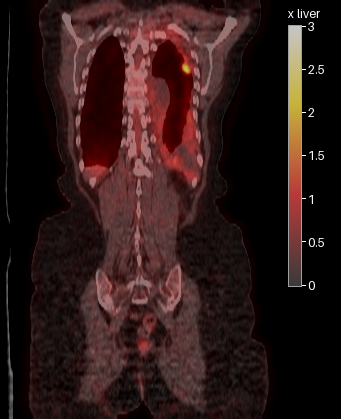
[18F]FDG PET/CT, coronal reformat; PET fused with CT.
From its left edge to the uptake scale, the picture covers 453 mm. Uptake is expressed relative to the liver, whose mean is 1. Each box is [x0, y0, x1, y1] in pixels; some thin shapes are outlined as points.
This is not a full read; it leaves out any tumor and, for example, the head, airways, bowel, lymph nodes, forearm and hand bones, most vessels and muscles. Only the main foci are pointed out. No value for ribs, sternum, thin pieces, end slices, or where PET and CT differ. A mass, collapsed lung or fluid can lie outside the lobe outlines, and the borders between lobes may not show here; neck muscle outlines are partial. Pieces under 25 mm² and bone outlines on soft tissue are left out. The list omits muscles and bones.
The plane lies in the back part of the trunk.
Liver at [92, 166, 102, 174]. The lower lobe of the left lung is at [153, 44, 186, 152], about 0.4 x liver. Lower lobe of the right lung, [81, 56, 124, 165], about 0.3 x liver. Upper lobe of the left lung at [183, 75, 191, 96]. The upper lobe of the right lung is at [91, 38, 121, 68], about 0.3 x liver. Aorta: [153, 81, 169, 105].
There is a focus of increased uptake in the chest, left of the midline, next to the lower lobe of the left lung and the upper lobe of the left lung (up to 2.5 x liver), at [182, 63, 190, 74].